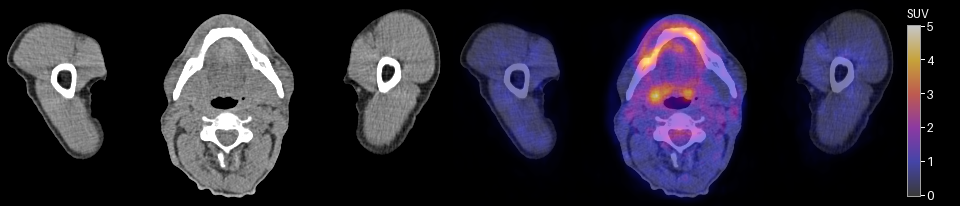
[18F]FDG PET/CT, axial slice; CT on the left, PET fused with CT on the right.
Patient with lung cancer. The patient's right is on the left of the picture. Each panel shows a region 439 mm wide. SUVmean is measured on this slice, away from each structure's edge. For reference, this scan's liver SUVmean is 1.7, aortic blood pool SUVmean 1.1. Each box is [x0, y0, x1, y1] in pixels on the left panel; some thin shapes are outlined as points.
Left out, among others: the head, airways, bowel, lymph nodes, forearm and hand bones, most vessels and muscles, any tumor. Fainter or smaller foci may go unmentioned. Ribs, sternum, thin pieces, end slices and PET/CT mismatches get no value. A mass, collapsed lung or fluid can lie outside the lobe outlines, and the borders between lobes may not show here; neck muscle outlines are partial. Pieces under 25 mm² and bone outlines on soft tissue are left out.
Level of the upper cervical spine.
The left humerus is at [377, 56, 400, 92], mean SUV 0.5. The right humerus is at [51, 63, 76, 98], mean SUV 0.6. The cervical vertebrae (parts of two levels) are at [201, 114, 251, 151] and [218, 154, 223, 166], mean SUV 1.7.
There is a focus of increased uptake at the level of the upper neck, over 4 cm in front of the spine, near the midline (SUV up to 4.7 here), at [207, 23, 250, 56]. A focus of increased uptake lies at the level of the upper neck, near the midline, in front of the spine, at [194, 83, 241, 104]; SUV up to 4.6 here. There is a focus of increased uptake at the level of the upper neck, over 4 cm in front of the spine (SUV up to 4.2 here), at [185, 40, 229, 70].